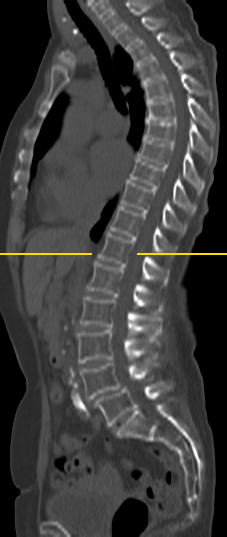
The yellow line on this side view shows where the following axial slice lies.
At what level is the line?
The slice is at T12.
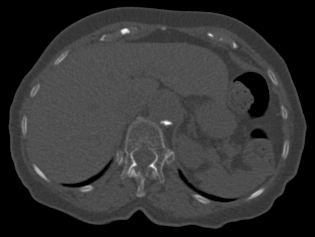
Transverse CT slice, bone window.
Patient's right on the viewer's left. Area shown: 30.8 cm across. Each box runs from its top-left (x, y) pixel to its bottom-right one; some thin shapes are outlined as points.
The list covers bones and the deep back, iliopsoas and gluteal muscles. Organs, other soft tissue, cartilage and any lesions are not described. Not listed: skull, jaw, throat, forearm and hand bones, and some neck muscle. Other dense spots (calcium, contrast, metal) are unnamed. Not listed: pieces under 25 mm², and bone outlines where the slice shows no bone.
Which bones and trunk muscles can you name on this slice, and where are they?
Part of T11 at (130, 170) to (144, 196) and (151, 171) to (155, 178). T12 vertebra: (120, 119) to (169, 183). The left 7th rib is at (268, 70) to (276, 84). Left 8th rib at (282, 107) to (287, 118). The left 9th rib is at (282, 140) to (289, 158). Left 10th rib at (246, 188) to (262, 199). Left 11th rib: (193, 194) to (209, 203). The right 7th rib is at (54, 53) to (67, 64). The right 8th rib is at (31, 85) to (39, 96). The right 9th rib is at (22, 117) to (25, 136). Right 10th rib at (34, 165) to (48, 181). The right 11th rib is at (80, 185) to (93, 190). Right 12th rib at (116, 152) to (122, 163). Left deep back muscles: (150, 182) to (201, 215). The right deep back muscles are at (82, 177) to (133, 209).